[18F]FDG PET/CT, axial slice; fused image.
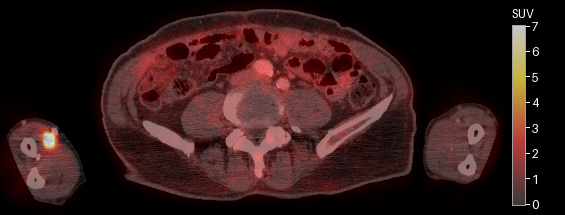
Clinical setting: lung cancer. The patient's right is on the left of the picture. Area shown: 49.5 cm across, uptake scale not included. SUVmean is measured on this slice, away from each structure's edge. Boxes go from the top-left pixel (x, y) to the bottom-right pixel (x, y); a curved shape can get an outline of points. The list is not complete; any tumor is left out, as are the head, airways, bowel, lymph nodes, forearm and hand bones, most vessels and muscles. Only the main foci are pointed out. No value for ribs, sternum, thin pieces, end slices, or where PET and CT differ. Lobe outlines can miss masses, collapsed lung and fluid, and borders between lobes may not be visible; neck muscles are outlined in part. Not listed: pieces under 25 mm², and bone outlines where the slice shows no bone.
Level of the iliac crests.
The left common iliac artery is at (276, 78) to (289, 89). Right common iliac artery: (252, 59) to (272, 75). The left common iliac vein is at (255, 76) to (271, 83). Right common iliac vein: (232, 71) to (254, 84). The left deep back muscles are at (267, 147) to (312, 186), SUVmean 0.9. Right deep back muscles (199, 148) to (252, 187): SUVmean 0.8. The left psoas is at (286, 90) to (328, 126), SUVmean 0.9. Right psoas, (183, 93) to (222, 135), SUVmean 0.9. Left ilium outline (390, 95) (391, 100) (380, 117) (344, 138) (323, 157) (316, 154) (316, 145) (330, 130) (359, 118): SUVmean 1.2. Right ilium: outline (142, 121) (168, 128) (191, 142) (194, 151) (187, 155) (177, 147) (164, 143) (150, 134) (142, 126). Vertebrae (parts of two levels) (224, 96) to (235, 121) and (267, 127) to (289, 143) and (292, 127) to (300, 132) and (226, 128) to (243, 146) and outline (267, 135) (282, 144) (262, 153) (262, 171) (256, 175) (253, 156) (248, 151) (235, 149) (233, 145) (245, 136) (247, 141) (260, 148): SUVmean 1.4.
A focus of increased uptake lies in or next to an elbow, forearm or hand, at (43, 131) to (55, 148); peak above SUV 7, the top of the scale.